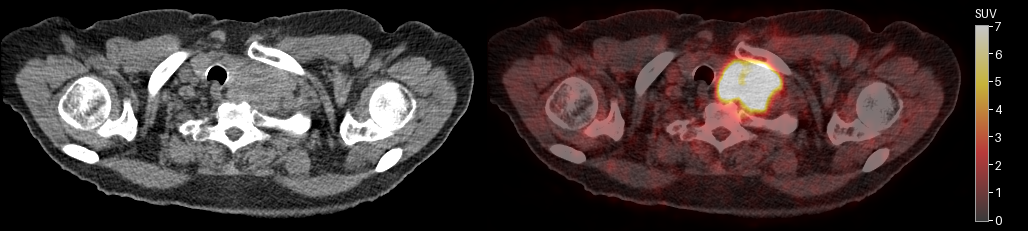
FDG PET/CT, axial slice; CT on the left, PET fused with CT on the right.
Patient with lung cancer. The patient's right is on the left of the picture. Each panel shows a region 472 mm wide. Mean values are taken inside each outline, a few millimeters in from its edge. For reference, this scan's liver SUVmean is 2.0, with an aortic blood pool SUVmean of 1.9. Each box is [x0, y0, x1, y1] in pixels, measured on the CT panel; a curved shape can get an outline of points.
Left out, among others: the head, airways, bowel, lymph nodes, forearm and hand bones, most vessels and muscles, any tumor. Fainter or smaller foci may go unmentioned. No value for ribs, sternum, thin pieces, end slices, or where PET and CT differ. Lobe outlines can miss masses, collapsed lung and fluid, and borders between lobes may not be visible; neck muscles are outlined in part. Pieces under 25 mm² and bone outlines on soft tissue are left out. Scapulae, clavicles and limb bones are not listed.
The slice passes through the thoracic inlet.
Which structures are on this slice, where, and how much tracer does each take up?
| Structure | Location | Uptake |
|---|---|---|
| left deep back muscles | [240, 143, 274, 173] | SUVmean 0.7 |
| right deep back muscles | [195, 142, 225, 168] | SUVmean 0.9 |
| vertebrae (parts of two levels) | [218, 104, 248, 115] and outline 242,111 248,111 252,126 269,134 269,140 249,141 235,149 214,138 193,140 199,127 215,127 221,118 237,121 242,117 | SUVmean 1.2 |
| right rib | [180, 120, 203, 133] | - |
| left rib | [265, 114, 308, 133] | - |
Increased uptake at the level of the lower neck, left of the midline covers [229, 57, 295, 119] (peak above SUV 7, the top of the scale).